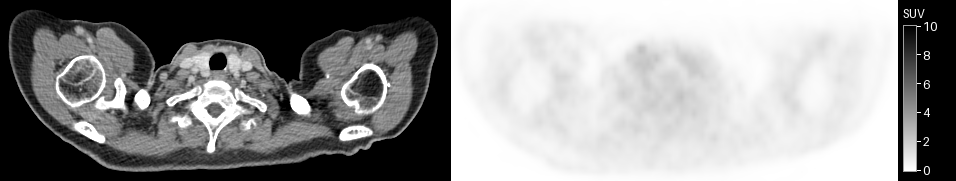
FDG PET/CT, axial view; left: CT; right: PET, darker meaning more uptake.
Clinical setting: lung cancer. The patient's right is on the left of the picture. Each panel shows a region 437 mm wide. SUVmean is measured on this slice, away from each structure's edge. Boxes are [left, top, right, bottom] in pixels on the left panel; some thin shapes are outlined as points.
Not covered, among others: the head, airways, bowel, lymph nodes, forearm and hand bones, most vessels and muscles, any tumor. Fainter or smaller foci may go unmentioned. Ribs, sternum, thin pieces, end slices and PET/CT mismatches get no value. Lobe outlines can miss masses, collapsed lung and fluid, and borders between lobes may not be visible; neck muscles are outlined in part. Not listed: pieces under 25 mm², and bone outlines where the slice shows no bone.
Level of the thoracic inlet.
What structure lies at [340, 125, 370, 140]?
Left scapula, SUVmean 0.6.
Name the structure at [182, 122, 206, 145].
Right deep back muscles, SUVmean 1.1.
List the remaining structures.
Right humerus: [56, 55, 105, 106]; SUVmean 0.5
Right clavicle: [134, 90, 149, 108]
Left clavicle: [291, 94, 313, 115]
Left humerus: [341, 63, 387, 115]; SUVmean 0.4
Vertebrae (parts of three levels): [204, 81, 229, 89] and outline 204,90 222,96 231,93 236,105 252,109 252,112 235,115 218,130 212,151 207,151 209,129 187,108 and [179, 116, 191, 126] and [242, 121, 249, 128]; SUVmean 1.7
Left deep back muscles: [219, 124, 243, 146]; SUVmean 1.1
Left rib: [235, 90, 265, 111]
Right rib: [167, 92, 193, 104]
Right thyroid lobe: [194, 52, 210, 76]; SUVmean 1.9
Right scapula: [93, 79, 125, 110] and [74, 121, 103, 142]; SUVmean 0.9
Left thyroid lobe: [227, 54, 240, 72]